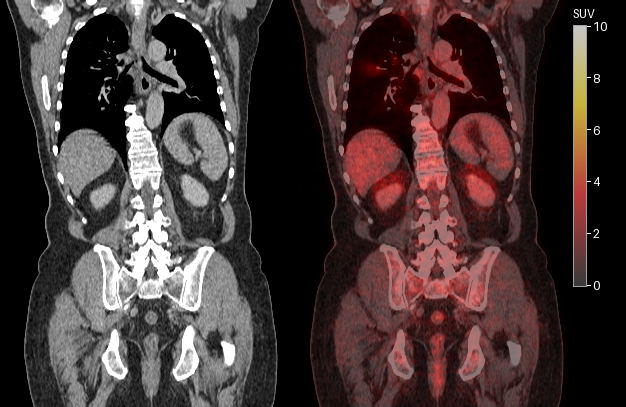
PET/CT with FDG, coronal reformat; left: CT; right: fused PET/CT.
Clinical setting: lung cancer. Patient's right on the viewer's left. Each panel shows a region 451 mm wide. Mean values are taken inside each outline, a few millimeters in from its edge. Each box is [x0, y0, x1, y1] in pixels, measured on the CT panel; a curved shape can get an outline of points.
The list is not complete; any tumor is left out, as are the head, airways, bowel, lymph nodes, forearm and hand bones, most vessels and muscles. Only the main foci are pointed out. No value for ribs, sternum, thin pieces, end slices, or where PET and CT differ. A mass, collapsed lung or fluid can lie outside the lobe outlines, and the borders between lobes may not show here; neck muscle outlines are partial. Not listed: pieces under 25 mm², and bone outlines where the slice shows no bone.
The plane lies in the back part of the trunk.
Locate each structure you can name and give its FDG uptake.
Left kidney [181, 174, 208, 205]: SUVmean 3.1. Right kidney [90, 184, 114, 209]: SUVmean 2.8. The liver is at [59, 129, 115, 196], SUVmean 2.8. Left lower lobe, [161, 69, 223, 134], SUVmean 0.8. Right lower lobe, [58, 73, 130, 166], SUVmean 0.7. Left upper lobe, [152, 15, 211, 74], SUVmean 0.6. Right upper lobe, [63, 13, 127, 82], SUVmean 0.7. Spleen, [163, 113, 227, 181], SUVmean 2.2. The aorta is at [145, 92, 163, 128] and [147, 41, 165, 61], SUVmean 2.5. Portal and splenic vein at [194, 150, 200, 157]. Pulmonary artery, [156, 60, 177, 78], SUVmean 2.3. Left gluteus maximus, [236, 317, 250, 350] and [219, 386, 235, 406], SUVmean 0.9. Right gluteus maximus, [51, 293, 83, 406], SUVmean 0.9. Left gluteus medius [204, 253, 247, 337]: SUVmean 1.0. Right gluteus medius, [72, 249, 101, 312], SUVmean 1.2. The left psoas is at outline 164,184 172,201 172,209 174,210 174,215 168,209 166,202 167,197 163,187. The right psoas is at [122, 180, 129, 200]. The left ilium is at [181, 246, 214, 310], SUVmean 2.1. Left hip bone [173, 324, 198, 380]: SUVmean 1.8. Right ilium [93, 244, 118, 308]: SUVmean 2.1. Right hip bone, [102, 328, 127, 378], SUVmean 1.6. The sacrum is at [115, 266, 186, 305], SUVmean 2.4. Left clavicle: [177, 0, 183, 1]. The right clavicle is at [87, 0, 95, 3]. The left femur is at [222, 341, 234, 365]. Right humerus, [31, 0, 62, 20], SUVmean 0.8. Right scapula at [42, 75, 49, 110] and [46, 17, 58, 25]. Vertebrae (parts of 10 levels) [132, 0, 141, 3] and [128, 107, 134, 112] and [128, 114, 139, 119] and [128, 118, 149, 136] and [128, 135, 155, 153] and [128, 152, 160, 173] and [131, 173, 160, 190] and [154, 195, 161, 205] and [131, 197, 141, 207] and [125, 210, 170, 243] and [129, 231, 138, 245] and [161, 231, 171, 245] and [138, 240, 162, 262] and [125, 251, 148, 269] and [152, 251, 180, 269]: SUVmean 2.8. Right ribs at [93, 8, 104, 14] and [75, 23, 83, 29] and [67, 38, 71, 44] and [62, 51, 66, 57] and [60, 66, 64, 72] and [58, 83, 62, 91] and [57, 101, 61, 110] and [55, 122, 58, 130] and [52, 146, 56, 155] and [57, 173, 62, 183] and [67, 197, 71, 203] and [82, 218, 85, 222]. Left ribs at [175, 13, 184, 18] and [192, 24, 200, 31] and [206, 39, 209, 46] and [210, 56, 214, 63] and [214, 71, 218, 78] and [217, 86, 221, 95] and [220, 101, 225, 112] and [225, 120, 229, 130] and [229, 143, 233, 153] and [229, 169, 233, 177] and [222, 195, 225, 200].